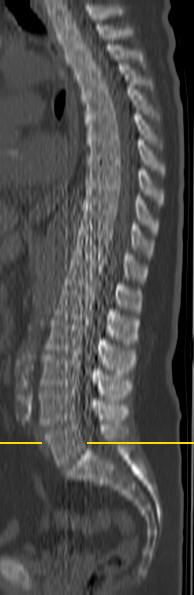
The yellow line on this side view shows where the following axial slice lies.
The slice is at L5.
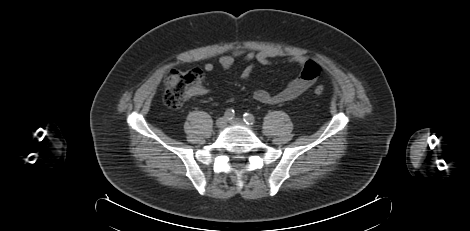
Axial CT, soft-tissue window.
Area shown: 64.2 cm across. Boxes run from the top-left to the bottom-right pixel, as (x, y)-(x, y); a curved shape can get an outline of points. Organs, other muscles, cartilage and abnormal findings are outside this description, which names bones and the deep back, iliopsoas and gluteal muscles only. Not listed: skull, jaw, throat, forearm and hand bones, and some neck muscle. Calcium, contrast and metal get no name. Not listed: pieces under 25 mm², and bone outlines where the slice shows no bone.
Anatomy:
- L5 vertebra: (205, 126)-(269, 151) and (218, 163)-(227, 171) and (250, 163)-(259, 169)
- Left ilium: outline (340, 113) (347, 118) (344, 126) (299, 154) (291, 163) (287, 171) (288, 176) (272, 195) (269, 179) (285, 149) (314, 142) (324, 132) (333, 117)
- Right ilium: outline (134, 112) (140, 114) (147, 127) (164, 142) (175, 148) (191, 150) (192, 157) (204, 178) (202, 193) (187, 176) (187, 168) (177, 154) (132, 127) (127, 117)
- Sacrum: (254, 149)-(281, 164) and (195, 150)-(210, 163) and (215, 158)-(224, 165)
- Left deep back muscles: (244, 173)-(266, 197)
- Right deep back muscles: (207, 173)-(234, 197)
- Left gluteus maximus: (289, 170)-(329, 187)
- Right gluteus maximus: (146, 170)-(187, 187)
- Left gluteus medius: (292, 131)-(344, 174)
- Right gluteus medius: (129, 132)-(184, 174)
- Left psoas: (262, 111)-(291, 142)
- Left iliacus: outline (325, 124) (324, 129) (314, 139) (295, 146) (289, 146) (297, 139) (311, 134)
- Right psoas: (185, 112)-(212, 142)
- Right iliacus: outline (155, 130) (162, 132) (174, 140) (182, 142) (185, 144) (185, 146) (178, 146) (166, 142) (156, 133)